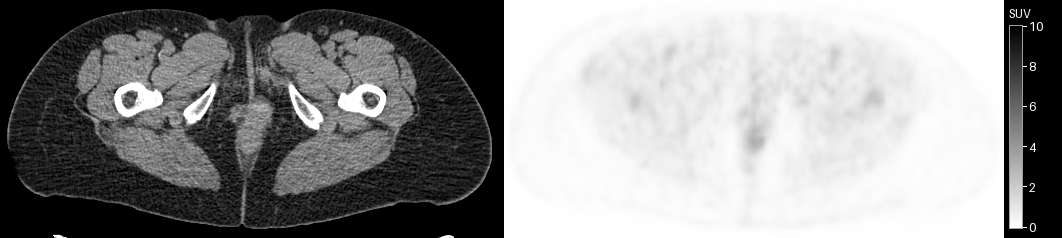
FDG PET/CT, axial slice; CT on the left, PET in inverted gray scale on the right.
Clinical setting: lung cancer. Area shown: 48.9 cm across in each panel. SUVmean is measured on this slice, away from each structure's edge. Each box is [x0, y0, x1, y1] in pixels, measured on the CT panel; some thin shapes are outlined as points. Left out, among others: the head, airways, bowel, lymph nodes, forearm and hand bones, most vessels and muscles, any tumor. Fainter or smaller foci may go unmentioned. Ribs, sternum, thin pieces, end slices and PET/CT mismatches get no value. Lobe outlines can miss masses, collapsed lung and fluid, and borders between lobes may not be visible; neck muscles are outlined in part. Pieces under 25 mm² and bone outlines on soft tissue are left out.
Pelvic level.
Left gluteus maximus [279, 130, 391, 193]: SUVmean about 0.7. The right gluteus maximus is at [107, 130, 215, 186], SUVmean about 0.7. The left ischium is at [289, 83, 321, 129], SUVmean about 1.0. The right ischium is at [184, 83, 215, 122], SUVmean about 0.9. The left femur is at [339, 84, 385, 116], SUVmean about 1.5. The right femur is at [114, 82, 161, 116], SUVmean about 1.3.